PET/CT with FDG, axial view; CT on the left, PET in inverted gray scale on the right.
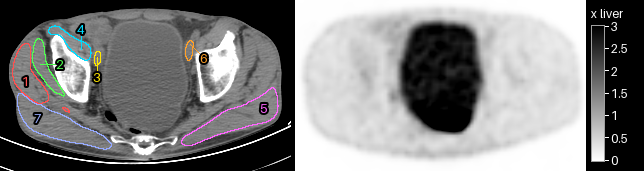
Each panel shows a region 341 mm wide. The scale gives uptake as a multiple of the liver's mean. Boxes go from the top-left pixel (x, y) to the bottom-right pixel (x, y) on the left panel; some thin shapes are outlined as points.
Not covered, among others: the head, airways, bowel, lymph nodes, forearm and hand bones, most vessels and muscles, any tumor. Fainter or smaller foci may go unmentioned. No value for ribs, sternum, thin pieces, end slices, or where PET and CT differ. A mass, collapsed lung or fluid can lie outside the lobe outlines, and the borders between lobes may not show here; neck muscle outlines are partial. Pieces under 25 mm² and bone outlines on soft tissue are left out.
Pelvic level.
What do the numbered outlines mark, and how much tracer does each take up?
1: right gluteus medius, mean uptake 0.4 times the liver's
2: right gluteus minimus, mean uptake 0.4 times the liver's
3: right external iliac vein
4: right iliopsoas, mean uptake 0.5 times the liver's
5: left gluteus maximus, mean uptake 0.4 times the liver's
6: left external iliac vein
7: right gluteus maximus, mean uptake 0.4 times the liver's
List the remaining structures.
Urinary bladder: (104, 21) to (186, 130); peak above 3 times the liver's mean, the top of the scale
Left external iliac artery: (191, 32) to (199, 41)
Right external iliac artery: (91, 42) to (100, 51)
Left gluteus medius: (234, 38) to (274, 100); mean uptake 0.4 times the liver's
Left gluteus minimus: outline (245, 36) (252, 40) (253, 60) (240, 88) (226, 96) (240, 64); mean uptake 0.3 times the liver's
Left iliopsoas: (196, 19) to (234, 48); mean uptake 0.4 times the liver's
Left ilium and acetabulum: (196, 32) to (238, 101); mean uptake 0.5 times the liver's
Right ilium: (50, 35) to (89, 101); mean uptake 0.7 times the liver's
Sacrum: (130, 135) to (176, 153) and (111, 136) to (127, 142); mean uptake 0.5 times the liver's